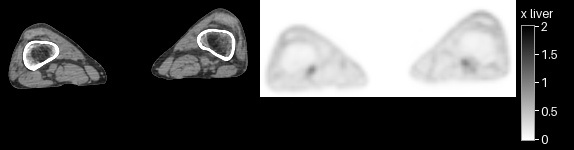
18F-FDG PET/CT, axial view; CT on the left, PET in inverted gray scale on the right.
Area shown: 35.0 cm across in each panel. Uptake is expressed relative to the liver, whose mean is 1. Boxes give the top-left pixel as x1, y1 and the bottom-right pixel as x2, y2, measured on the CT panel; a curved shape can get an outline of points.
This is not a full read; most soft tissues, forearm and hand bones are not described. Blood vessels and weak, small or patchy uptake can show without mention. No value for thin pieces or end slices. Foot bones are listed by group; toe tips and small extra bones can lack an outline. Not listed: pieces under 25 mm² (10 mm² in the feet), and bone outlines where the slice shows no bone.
The slice passes through the thighs.
Structures:
- Left femur: x1=197 y1=29 x2=234 y2=60; mean uptake 0.1 times the liver's
- Right femur: x1=23 y1=41 x2=58 y2=70; mean uptake 0.1 times the liver's